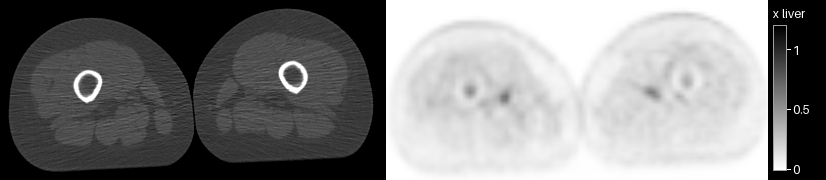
[18F]FDG PET/CT, axial slice (bone window); left: CT; right: PET, darker meaning more uptake.
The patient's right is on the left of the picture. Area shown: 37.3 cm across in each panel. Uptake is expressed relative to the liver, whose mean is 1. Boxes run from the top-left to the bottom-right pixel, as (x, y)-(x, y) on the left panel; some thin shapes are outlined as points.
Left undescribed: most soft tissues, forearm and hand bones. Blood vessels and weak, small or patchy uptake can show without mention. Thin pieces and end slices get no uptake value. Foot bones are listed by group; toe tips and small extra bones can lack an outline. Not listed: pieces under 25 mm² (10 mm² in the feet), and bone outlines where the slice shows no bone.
The slice passes through the thighs.
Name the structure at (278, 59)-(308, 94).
Left femur, mean uptake 0.2 times the liver's.
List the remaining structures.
Right femur: (72, 69)-(102, 103); mean uptake 0.3 times the liver's